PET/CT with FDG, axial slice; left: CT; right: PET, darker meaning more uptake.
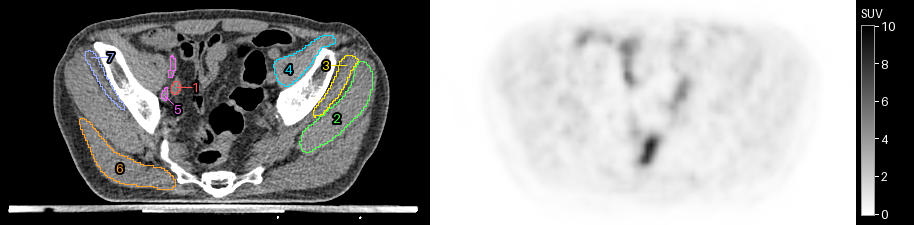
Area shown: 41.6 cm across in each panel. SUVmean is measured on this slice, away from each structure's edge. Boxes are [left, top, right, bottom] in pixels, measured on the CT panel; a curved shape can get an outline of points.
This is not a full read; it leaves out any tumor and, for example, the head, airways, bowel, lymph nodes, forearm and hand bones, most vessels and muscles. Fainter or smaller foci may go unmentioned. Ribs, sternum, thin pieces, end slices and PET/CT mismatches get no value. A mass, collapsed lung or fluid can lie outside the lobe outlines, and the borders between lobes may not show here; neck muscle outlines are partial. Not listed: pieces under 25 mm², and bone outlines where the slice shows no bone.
Pelvis.
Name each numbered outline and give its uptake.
1: right iliac vein
2: left gluteus medius, mean SUV 0.9
3: left gluteus minimus, mean SUV 0.9
4: left iliopsoas muscle, mean SUV 1.0
5: right iliac artery
6: right gluteus maximus, mean SUV 0.8
7: right gluteus minimus, mean SUV 1.1
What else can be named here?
Left iliac artery: [268, 50, 278, 58]
Left external iliac vein: [267, 70, 275, 83]
Left gluteus maximus: outline 361,122 364,132 357,151 335,177 278,191 265,189 262,184 268,173 290,162 326,152; mean SUV 0.8
Right gluteus medius: outline 76,59 83,62 99,92 138,131 140,141 136,149 119,146 77,106 67,78 68,65; mean SUV 1.0
Right iliopsoas muscle: [104, 35, 166, 89]; mean SUV 1.1
Left iliac bone: [277, 48, 335, 124]; mean SUV 1.3
Right iliac bone: outline 96,42 115,47 123,56 130,74 155,96 158,121 153,132 136,120 117,94 94,47 and [162, 142, 167, 157]; mean SUV 1.4
Sacrum: outline 171,162 197,179 211,172 230,172 238,178 259,167 263,171 258,183 244,181 227,194 216,197 195,181 181,183 177,180; mean SUV 1.0
There is increased uptake outside the named organs at [191, 42, 201, 55] and [195, 59, 202, 83] (brightest of these: SUV up to 5.7 here). Uptake is also increased at [209, 135, 228, 164] (SUV up to 8.9 here).